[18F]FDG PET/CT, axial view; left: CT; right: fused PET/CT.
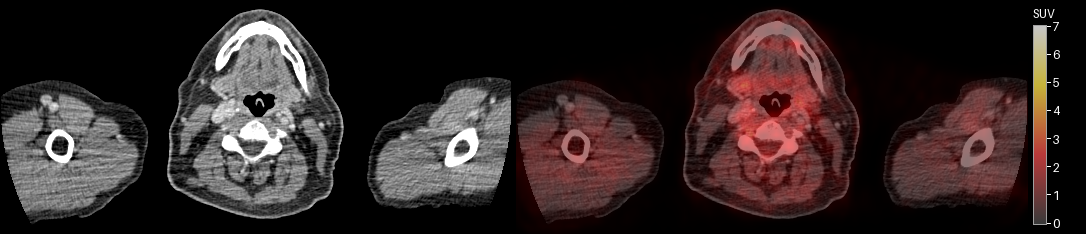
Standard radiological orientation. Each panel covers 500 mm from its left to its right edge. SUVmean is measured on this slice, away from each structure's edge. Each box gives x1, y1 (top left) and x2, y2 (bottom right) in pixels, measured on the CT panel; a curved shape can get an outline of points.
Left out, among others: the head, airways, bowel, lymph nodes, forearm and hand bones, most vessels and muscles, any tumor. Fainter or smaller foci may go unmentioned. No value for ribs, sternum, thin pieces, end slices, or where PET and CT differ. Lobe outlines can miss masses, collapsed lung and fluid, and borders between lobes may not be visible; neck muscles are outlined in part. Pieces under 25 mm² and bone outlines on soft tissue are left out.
Level of the middle cervical spine.
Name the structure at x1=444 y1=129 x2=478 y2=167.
Left humerus, SUVmean 0.8.
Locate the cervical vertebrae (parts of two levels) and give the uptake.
Outline 252,121 262,124 271,139 277,137 277,130 285,135 279,138 277,152 246,163 237,150 226,149 224,144 234,139 244,155 249,158 259,155 268,141 240,135 241,128 and x1=223 y1=136 x2=231 y2=146; SUVmean 2.0.
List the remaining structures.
Right humerus: x1=46 y1=129 x2=73 y2=163; SUVmean 1.1